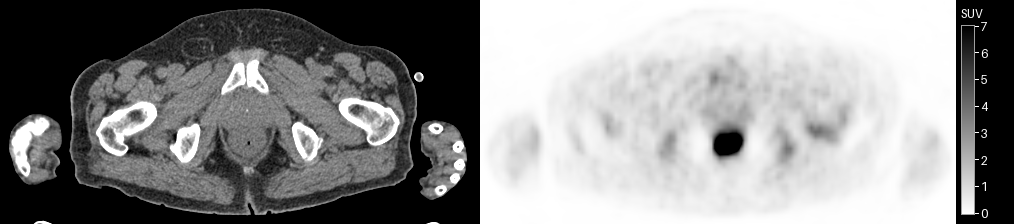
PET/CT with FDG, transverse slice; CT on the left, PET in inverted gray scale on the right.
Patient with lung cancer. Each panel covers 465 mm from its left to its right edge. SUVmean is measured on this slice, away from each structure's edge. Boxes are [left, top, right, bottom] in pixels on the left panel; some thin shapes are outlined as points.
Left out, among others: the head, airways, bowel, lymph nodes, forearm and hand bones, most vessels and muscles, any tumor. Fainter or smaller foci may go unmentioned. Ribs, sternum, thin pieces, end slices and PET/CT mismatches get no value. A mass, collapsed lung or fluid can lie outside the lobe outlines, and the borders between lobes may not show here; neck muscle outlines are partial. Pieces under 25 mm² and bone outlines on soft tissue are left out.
Pelvic level.
Anatomy and uptake:
- Right femoral artery: [158, 67, 166, 76]
- Right femoral vein: [170, 66, 175, 71]
- Left gluteus maximus: [267, 149, 392, 197]; SUVmean about 0.8
- Right gluteus maximus: [95, 157, 231, 202]; SUVmean about 0.8
- Left iliopsoas: [339, 81, 354, 93]
- Right iliopsoas: [130, 77, 154, 96]; SUVmean about 1.1
- Left ischium: [292, 123, 321, 160]; SUVmean about 2.5
- Left pubic body: [247, 60, 267, 94]; SUVmean about 1.9
- Right ischium: [170, 124, 200, 162]; SUVmean about 2.3
- Right pubic body: [222, 63, 244, 94]; SUVmean about 2.7
- Left femur: [339, 98, 399, 145]; SUVmean about 0.9
- Right femur: [96, 101, 156, 155]; SUVmean about 0.9
Further areas of uptake in the abdomen or pelvis: [233, 127, 263, 157]; peak over SUV 7, where the scale ends.